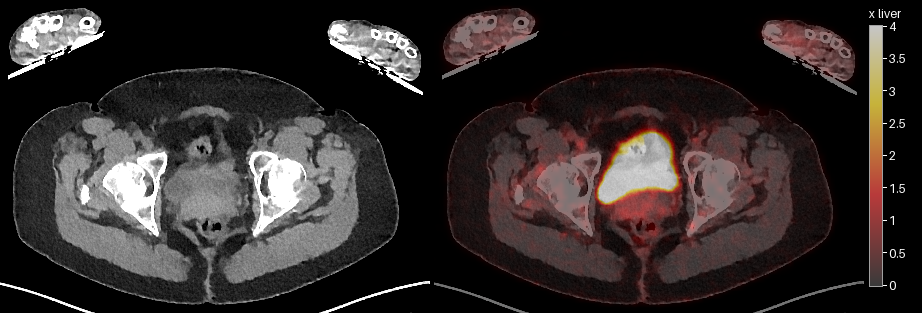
FDG PET/CT, transverse slice; left: CT; right: fused PET/CT.
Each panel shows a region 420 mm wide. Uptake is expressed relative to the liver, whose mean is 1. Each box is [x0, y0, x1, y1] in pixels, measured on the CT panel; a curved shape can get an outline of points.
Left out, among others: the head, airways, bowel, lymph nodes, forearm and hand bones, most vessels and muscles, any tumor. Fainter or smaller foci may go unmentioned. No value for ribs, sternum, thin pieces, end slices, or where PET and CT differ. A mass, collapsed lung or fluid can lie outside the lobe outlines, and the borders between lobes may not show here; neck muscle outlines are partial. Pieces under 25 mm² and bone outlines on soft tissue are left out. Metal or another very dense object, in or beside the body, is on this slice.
Pelvic level.
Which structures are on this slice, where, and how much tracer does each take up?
The urinary bladder is at [166, 145, 238, 199], peak over 4 x liver, where the scale ends. Left external iliac or femoral artery: [266, 130, 273, 137]. The right femoral artery is at [132, 132, 142, 140]. The left external iliac or femoral vein is at [257, 137, 267, 148]. Right external iliac or femoral vein at [142, 137, 151, 148]. The left gluteus maximus is at [225, 203, 355, 280], mean uptake 0.2 times the liver's. Right gluteus maximus, [58, 206, 185, 279], mean uptake 0.2 times the liver's. Left gluteus medius, [316, 164, 347, 214], mean uptake 0.2 times the liver's. Right gluteus medius, [62, 169, 84, 209], mean uptake 0.3 times the liver's. Left gluteus minimus: outline 322,155 327,157 327,176 315,202 305,208 303,201 314,186. The right gluteus minimus is at [89, 197, 105, 206]. Left iliopsoas [272, 126, 307, 154]: mean uptake 0.3 times the liver's. Right iliopsoas [106, 130, 134, 154]: mean uptake 0.2 times the liver's. Left hip bone around the acetabulum outline 257,150 271,152 278,158 276,165 262,174 264,188 277,195 295,195 298,202 254,234 260,216 260,200 248,160 249,155: mean uptake 0.3 times the liver's. Right hip bone around the acetabulum [122, 152, 167, 234]: mean uptake 0.3 times the liver's. Left femur [269, 159, 306, 199]: mean uptake 0.2 times the liver's. Right femur, [100, 162, 145, 202] and [80, 185, 90, 204], mean uptake 0.3 times the liver's.
Increased uptake in or close to the urinary bladder lies at [163, 131, 244, 204]; peak over 4 x liver, where the scale ends. The bladder's area of uptake on PET is larger than its outline on the CT.